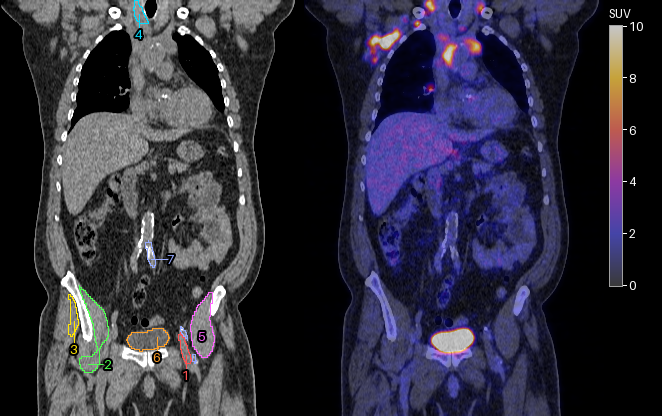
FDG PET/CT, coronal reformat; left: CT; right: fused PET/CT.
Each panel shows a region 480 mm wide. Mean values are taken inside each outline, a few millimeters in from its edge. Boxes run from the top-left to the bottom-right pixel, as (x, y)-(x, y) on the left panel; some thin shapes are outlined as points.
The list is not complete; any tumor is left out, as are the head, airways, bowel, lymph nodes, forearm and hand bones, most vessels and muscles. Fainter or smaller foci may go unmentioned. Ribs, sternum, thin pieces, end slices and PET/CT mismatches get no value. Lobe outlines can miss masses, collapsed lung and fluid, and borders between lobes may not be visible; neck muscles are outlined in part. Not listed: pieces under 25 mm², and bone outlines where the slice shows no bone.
The plane lies in the middle of the trunk.
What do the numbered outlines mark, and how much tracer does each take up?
1: left external iliac or femoral vein, SUVmean 1.0, below the liver
2: right iliopsoas, SUVmean 0.8
3: right gluteus minimus, SUVmean 0.9
4: right thyroid lobe, SUVmean 1.6, below the liver
5: left iliopsoas, SUVmean 0.8
6: urinary bladder, peak above SUV 10, the top of the scale
7: left iliac or femoral artery, SUVmean 1.3, below the liver
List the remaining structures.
Liver: (62, 112)-(182, 214); SUVmean 2.5 away from the focus
Right lower lobe: outline (94, 103) (109, 105) (115, 109) (123, 110) (90, 111) (79, 117) (71, 126) (73, 112) (77, 107) (93, 105); SUVmean 0.6, well below the liver
Right middle lobe: (76, 81)-(129, 108); SUVmean 0.6, well below the liver
Left upper lobe: (173, 34)-(224, 110); SUVmean 0.5, well below the liver
Right upper lobe: (78, 32)-(130, 87); SUVmean 0.5, well below the liver
Pancreas: (168, 159)-(187, 171); SUVmean 1.7, below the liver
Stomach: (177, 141)-(203, 162); SUVmean 1.9, below the liver
Left thyroid lobe: (153, 0)-(167, 25); SUVmean 1.5, below the liver
Myocardium: outline (185, 84) (197, 86) (210, 99) (212, 113) (204, 125) (196, 126) (195, 128) (178, 128) (177, 126) (168, 125) (161, 117) (165, 114) (170, 120) (181, 122) (182, 124) (195, 122) (202, 117) (205, 111) (205, 103) (198, 93) (195, 91) (175, 93) (177, 88); SUVmean 1.3, below the liver
Left atrium: (154, 99)-(168, 111) and (152, 90)-(154, 95)
Right atrium: (131, 92)-(151, 113); SUVmean 1.6, below the liver
Left ventricle: (164, 92)-(204, 123); SUVmean 1.7, below the liver
Aorta: (141, 47)-(163, 70) and (141, 210)-(153, 239); SUVmean 1.5 away from the focus, below the liver
Right iliac artery: (131, 240)-(144, 271)
Right external iliac artery: (111, 311)-(116, 325)
Right external iliac or femoral vein: (111, 324)-(118, 340)
Inferior vena cava: (131, 112)-(146, 126); SUVmean 1.9, below the liver
Portal and splenic vein: (168, 167)-(172, 173)
Pulmonary artery: (154, 62)-(172, 78); SUVmean 2.2, similar to the liver
Right gluteus medius: (53, 296)-(69, 338); SUVmean 0.8
Left gluteus minimus: (217, 302)-(222, 310)
Left ilium: (211, 285)-(224, 314); SUVmean 1.9
Left pubic bone: (147, 349)-(167, 366); SUVmean 3.3
Right ilium: outline (68, 272) (73, 275) (74, 282) (85, 305) (91, 326) (89, 340) (82, 336) (82, 326) (76, 300) (70, 290) (61, 284) (63, 277); SUVmean 1.8
Right pubic bone: (122, 347)-(146, 366); SUVmean 2.5
Left clavicle: (177, 7)-(187, 18)
Right clavicle: (109, 7)-(119, 18)
Right ribs: (110, 24)-(120, 31) and (96, 36)-(101, 42) and (84, 51)-(88, 57) and (76, 64)-(81, 70) and (73, 79)-(78, 85) and (71, 94)-(75, 100) and (68, 111)-(72, 119) and (62, 131)-(66, 141) and (57, 156)-(60, 164) and (56, 182)-(59, 190)
Left ribs: (178, 26)-(189, 35) and (196, 37)-(202, 44) and (210, 51)-(214, 57) and (217, 64)-(222, 70) and (221, 81)-(224, 87) and (224, 97)-(228, 106) and (227, 116)-(232, 126) and (234, 142)-(237, 151) and (238, 169)-(240, 175) and (240, 195)-(243, 203)
An area of increased uptake lies in the chest, right of the midline, covering (62, 28)-(97, 63); peak above SUV 10, the top of the scale. There is a focus of increased uptake at the edge of the aorta (peak above SUV 10, the top of the scale), at (134, 34)-(152, 66). Focal uptake in the lower neck, right of the midline, next to the right clavicle and the right thyroid lobe, at (119, 0)-(132, 14): peak above SUV 10, the top of the scale. Focal uptake in the lower neck or upper chest, right of the midline, next to a right rib and the right clavicle, at (109, 21)-(116, 27): peak SUV 9.9 in this picture. There is a focus of increased uptake in the chest, left of the midline, next to the left upper lobe and the aorta (peak SUV 9.6 in this picture), at (159, 37)-(177, 53). Focal uptake in the lower neck, left of the midline, next to the left clavicle, at (172, 2)-(179, 14): peak SUV 7.8 in this picture.